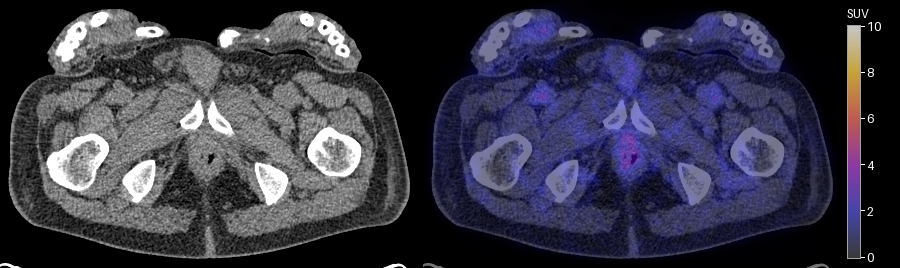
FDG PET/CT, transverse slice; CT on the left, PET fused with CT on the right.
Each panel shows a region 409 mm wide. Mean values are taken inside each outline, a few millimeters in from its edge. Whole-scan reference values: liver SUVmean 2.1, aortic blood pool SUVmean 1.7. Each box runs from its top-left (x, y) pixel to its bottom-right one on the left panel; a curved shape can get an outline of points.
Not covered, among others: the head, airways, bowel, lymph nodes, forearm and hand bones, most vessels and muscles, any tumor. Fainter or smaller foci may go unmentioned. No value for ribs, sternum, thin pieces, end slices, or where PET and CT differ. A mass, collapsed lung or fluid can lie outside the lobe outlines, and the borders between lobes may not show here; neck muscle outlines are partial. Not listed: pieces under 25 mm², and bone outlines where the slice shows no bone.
Pelvis.
Outlined structures:
Left gluteus maximus: (228, 181) to (364, 236); SUVmean 0.8
Right gluteus maximus: (51, 189) to (188, 233); SUVmean 0.8
Left iliopsoas: (302, 112) to (322, 131); SUVmean 0.9
Right iliopsoas: (82, 103) to (111, 130); SUVmean 1.0
Left ischium: (254, 163) to (287, 204); SUVmean 0.8
Left pubic bone: (208, 100) to (233, 137); SUVmean 1.5
Right ischium: (123, 160) to (155, 202); SUVmean 1.1
Right pubic bone: (180, 100) to (202, 131); SUVmean 1.3
Left femur: (308, 127) to (361, 177); SUVmean 0.8
Right femur: (47, 133) to (108, 190); SUVmean 0.7